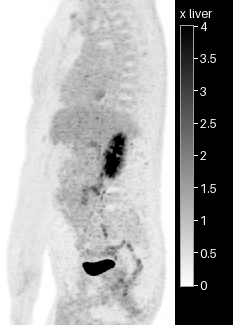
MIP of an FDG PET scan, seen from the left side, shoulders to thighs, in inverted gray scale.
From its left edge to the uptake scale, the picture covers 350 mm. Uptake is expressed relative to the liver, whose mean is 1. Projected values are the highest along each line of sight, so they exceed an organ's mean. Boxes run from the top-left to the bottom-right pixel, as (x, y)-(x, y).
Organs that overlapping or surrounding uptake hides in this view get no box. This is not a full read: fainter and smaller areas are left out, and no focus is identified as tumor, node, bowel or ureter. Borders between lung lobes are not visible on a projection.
Organs that stand out:
Liver: (42, 97)-(139, 156); around 1.3 on the scale as projected
Bladder: (79, 254)-(119, 278); peak above the display maximum of 4 x liver
Kidney region: (95, 128)-(132, 182); peak above the display maximum of 4 x liver
Further increased uptake at (89, 185)-(100, 196) and (98, 170)-(103, 180) (brightest of these: up to 3.2 x liver) lies outside the named organs, though on this projection it may overlap them.